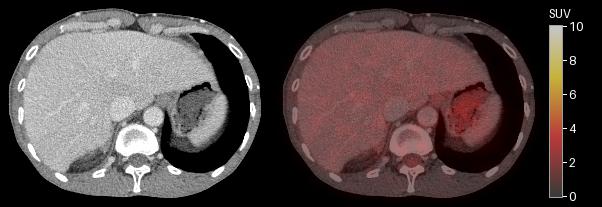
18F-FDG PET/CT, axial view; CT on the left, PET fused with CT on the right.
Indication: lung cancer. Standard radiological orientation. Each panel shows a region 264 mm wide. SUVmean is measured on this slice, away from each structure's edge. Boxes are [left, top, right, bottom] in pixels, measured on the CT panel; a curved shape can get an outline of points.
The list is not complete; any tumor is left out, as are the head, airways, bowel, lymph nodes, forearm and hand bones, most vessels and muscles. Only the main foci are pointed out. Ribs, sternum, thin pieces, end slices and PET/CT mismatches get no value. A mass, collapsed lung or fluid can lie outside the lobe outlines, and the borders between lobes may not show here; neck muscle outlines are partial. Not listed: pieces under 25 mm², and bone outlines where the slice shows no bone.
Lower chest and upper abdomen.
Liver [24, 30, 212, 170]: mean SUV 1.3. The lower lobe of the left lung is at outline 213,64 242,71 249,108 242,141 228,160 214,169 197,172 173,166 161,149 164,120 168,120 169,128 166,144 183,153 206,150 226,129 230,100 221,87, mean SUV 0.4, well below the liver. The upper lobe of the left lung is at [193, 34, 240, 67]. The spleen is at [204, 96, 225, 139] and [189, 133, 200, 144]. Stomach with its contents [164, 79, 220, 141]: mean SUV 2.0, above the liver. Aorta [143, 107, 163, 126]: mean SUV 1.2, similar to the liver. IVC, [109, 96, 134, 119], mean SUV 1.0, below the liver. The left paraspinal muscles are at [143, 171, 203, 195], mean SUV 0.5. Right paraspinal muscles [78, 173, 131, 193]: mean SUV 0.7. Vertebra at outline 149,131 156,137 159,147 154,152 149,155 140,152 123,155 118,150 118,140 119,146 124,148 148,145 and [126, 165, 149, 192]. Right ribs at [27, 45, 37, 58] and [18, 79, 25, 90] and [18, 107, 22, 123] and [27, 144, 39, 160] and [93, 168, 105, 176] and [55, 173, 66, 180]. Left ribs: [229, 44, 240, 58] and [244, 76, 251, 87] and [250, 102, 254, 115] and [240, 133, 248, 149] and [167, 166, 180, 173] and [212, 167, 223, 175].